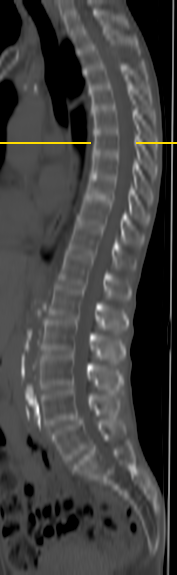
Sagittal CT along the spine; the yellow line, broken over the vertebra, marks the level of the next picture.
The line runs through the body of T7.
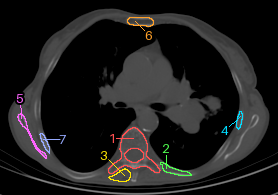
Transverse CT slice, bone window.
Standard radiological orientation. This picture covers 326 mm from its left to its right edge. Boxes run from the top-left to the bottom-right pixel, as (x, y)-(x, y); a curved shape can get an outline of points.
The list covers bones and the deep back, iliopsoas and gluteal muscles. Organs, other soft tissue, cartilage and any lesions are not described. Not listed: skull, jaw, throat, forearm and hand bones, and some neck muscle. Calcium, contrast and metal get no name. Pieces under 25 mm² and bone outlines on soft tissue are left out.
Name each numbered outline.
1: T7 vertebra
2: left 7th rib
3: right deep back muscles
4: left 5th rib
5: right scapula
6: sternum
7: right 6th rib
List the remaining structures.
Part of T6: (131, 169)-(136, 181)
Left 4th rib: (232, 73)-(241, 93)
Left 6th rib: (214, 141)-(228, 161)
Right 4th rib: (45, 57)-(57, 78)
Right 5th rib: (35, 102)-(39, 119)
Right 7th rib: (67, 170)-(99, 178)
Left scapula: (224, 115)-(258, 158)
Left deep back muscles: (139, 170)-(166, 182)